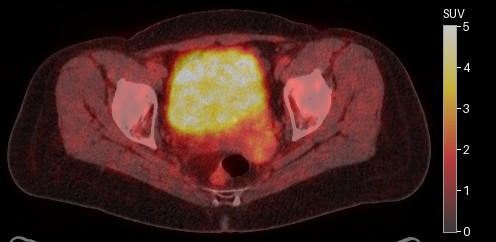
18F-FDG PET/CT, transverse slice; PET fused with CT.
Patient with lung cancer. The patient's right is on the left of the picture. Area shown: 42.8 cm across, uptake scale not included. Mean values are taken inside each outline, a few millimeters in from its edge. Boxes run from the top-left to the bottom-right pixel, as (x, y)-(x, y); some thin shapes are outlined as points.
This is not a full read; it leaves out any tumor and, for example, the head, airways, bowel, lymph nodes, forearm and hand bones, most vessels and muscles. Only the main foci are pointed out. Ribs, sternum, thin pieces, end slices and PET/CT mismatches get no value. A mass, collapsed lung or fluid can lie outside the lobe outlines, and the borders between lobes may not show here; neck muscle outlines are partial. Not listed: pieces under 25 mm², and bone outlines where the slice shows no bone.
Pelvis.
Urinary bladder, (170, 60)-(263, 118), peak above SUV 5, the top of the scale. Left external iliac or femoral artery: (280, 56)-(290, 64). The right external iliac or femoral artery is at (146, 61)-(155, 69). Left external iliac or femoral vein at (274, 62)-(282, 77). Right external iliac or femoral vein at (154, 65)-(167, 77). Left gluteus maximus outline (368, 125) (375, 125) (375, 143) (366, 157) (334, 164) (278, 192) (260, 191) (260, 185) (271, 173): SUVmean 0.8. The right gluteus maximus is at outline (65, 127) (85, 138) (116, 145) (156, 165) (168, 175) (190, 182) (201, 190) (204, 201) (194, 203) (154, 188) (118, 169) (71, 154) (63, 138), SUVmean 0.8. Left gluteus medius, (328, 55)-(379, 134), SUVmean 1.0. Right gluteus medius, (57, 70)-(99, 138), SUVmean 0.8. Left gluteus minimus, outline (339, 59) (344, 61) (349, 95) (338, 120) (319, 132) (333, 103) (336, 62), SUVmean 1.0. The right gluteus minimus is at outline (93, 78) (98, 79) (105, 106) (121, 134) (109, 129) (89, 106) (86, 92), SUVmean 0.8. The left iliopsoas is at (283, 42)-(330, 75), SUVmean 0.9. The right iliopsoas is at (105, 55)-(156, 84), SUVmean 0.9. Left ilium and acetabulum, (283, 70)-(330, 140), SUVmean 1.3. The right ilium and acetabulum are at (113, 79)-(156, 148), SUVmean 1.1. Coccyx or lowest sacrum: (210, 189)-(244, 205).